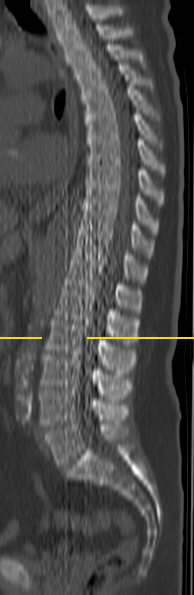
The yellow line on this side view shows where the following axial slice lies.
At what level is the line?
The line crosses the L2 vertebral body.
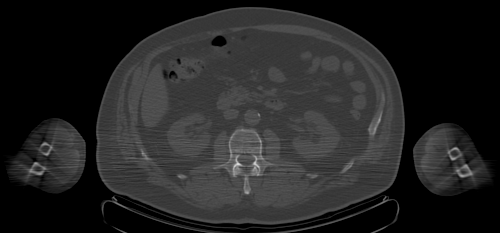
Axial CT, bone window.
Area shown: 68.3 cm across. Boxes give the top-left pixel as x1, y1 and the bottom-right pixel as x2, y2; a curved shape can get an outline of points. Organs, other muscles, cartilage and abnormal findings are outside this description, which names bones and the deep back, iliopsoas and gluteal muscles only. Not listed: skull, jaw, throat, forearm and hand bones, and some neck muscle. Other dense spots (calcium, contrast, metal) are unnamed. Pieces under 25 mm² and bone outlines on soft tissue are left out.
| Structure | Location |
|---|---|
| part of L1 | x1=244 y1=176 x2=249 y2=193 and x1=250 y1=167 x2=258 y2=175 and x1=235 y1=167 x2=240 y2=174 |
| L2 vertebra | x1=215 y1=129 x2=273 y2=175 |
| left 11th rib | x1=343 y1=160 x2=353 y2=171 |
| left 12th rib | x1=307 y1=174 x2=317 y2=177 |
| right 11th rib | x1=144 y1=155 x2=148 y2=159 |
| right 12th rib | x1=177 y1=175 x2=185 y2=178 |
| left deep back muscles | x1=252 y1=169 x2=304 y2=205 |
| right deep back muscles | x1=187 y1=173 x2=241 y2=206 |
| left psoas | x1=264 y1=130 x2=278 y2=158 |
| right psoas | x1=213 y1=134 x2=225 y2=161 |